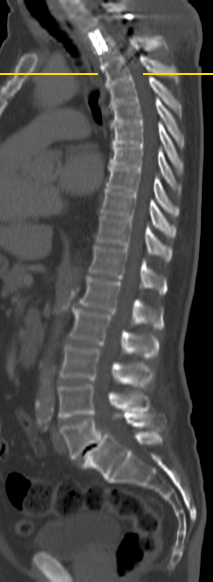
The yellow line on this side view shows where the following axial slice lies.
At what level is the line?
The line crosses the T4 vertebral body.
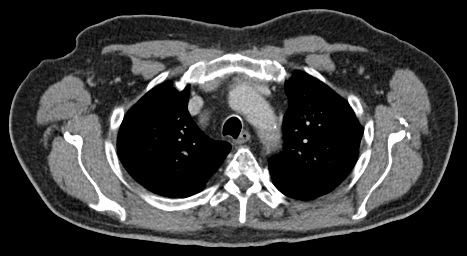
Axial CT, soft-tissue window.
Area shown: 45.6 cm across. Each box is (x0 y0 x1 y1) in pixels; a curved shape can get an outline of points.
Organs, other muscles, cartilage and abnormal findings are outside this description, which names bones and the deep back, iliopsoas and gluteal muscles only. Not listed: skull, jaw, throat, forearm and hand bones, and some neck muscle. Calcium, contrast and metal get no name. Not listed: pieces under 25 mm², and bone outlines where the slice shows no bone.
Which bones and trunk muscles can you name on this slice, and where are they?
[{"structure": "T4 vertebra", "location": "(227 148 261 181) and (225 187 247 221)"}, {"structure": "part of T5", "location": "(259 191 275 206) and (248 182 260 192) and (225 181 238 189) and (217 193 226 200)"}, {"structure": "sternum", "location": "(205 54 264 78)"}, {"structure": "left scapula", "location": "outline 403,129 407,134 392,145 390,167 368,196 365,214 355,218 361,204 388,165 389,136"}, {"structure": "right scapula", "location": "outline 65,133 81,138 80,159 84,169 99,190 123,208 124,218 114,211 92,206 98,201 97,192 80,166 76,147 65,139"}, {"structure": "left deep back muscles", "location": "(248 198 278 220)"}, {"structure": "right deep back muscles", "location": "(202 198 238 221)"}, {"structure": "right ribs", "location": "(176 66 196 89) and (147 73 167 90) and (111 108 123 129) and (107 144 126 183) and outline 216,185 213,194 204,203 181,209 164,209 145,198 190,198"}, {"structure": "left ribs", "location": "(272 64 286 80) and (305 68 324 81) and (348 96 361 115) and (365 122 372 144) and (348 151 369 187) and (261 170 284 202)"}]